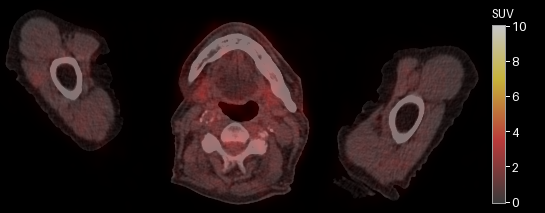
[18F]FDG PET/CT, axial view; PET fused with CT.
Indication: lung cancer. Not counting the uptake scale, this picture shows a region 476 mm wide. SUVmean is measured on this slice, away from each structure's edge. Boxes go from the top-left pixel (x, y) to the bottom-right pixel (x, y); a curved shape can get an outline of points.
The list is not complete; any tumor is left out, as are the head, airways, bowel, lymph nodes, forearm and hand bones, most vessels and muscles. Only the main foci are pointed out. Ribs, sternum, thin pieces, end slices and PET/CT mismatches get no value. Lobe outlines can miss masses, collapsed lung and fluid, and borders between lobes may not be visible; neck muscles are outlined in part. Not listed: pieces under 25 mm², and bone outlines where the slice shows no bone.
Level of the middle cervical spine.
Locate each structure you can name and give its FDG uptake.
[{"structure": "left humerus", "location": "(389, 94) to (423, 144)", "uptake": "SUVmean about 0.5"}, {"structure": "right humerus", "location": "(50, 56) to (82, 100)", "uptake": "SUVmean about 0.5"}, {"structure": "cervical vertebrae (parts of two levels)", "location": "(221, 122) to (248, 140) and (260, 132) to (267, 137) and (201, 133) to (220, 151) and outline (252, 141) (267, 145) (265, 151) (262, 154) (252, 152) (246, 155) (242, 159) (243, 171) (238, 166) (236, 158) (232, 158) (233, 164) (223, 171) (223, 156) (214, 148) (222, 148) (234, 158) (242, 155)", "uptake": "SUVmean about 1.5"}]